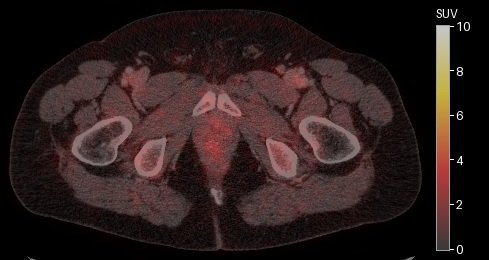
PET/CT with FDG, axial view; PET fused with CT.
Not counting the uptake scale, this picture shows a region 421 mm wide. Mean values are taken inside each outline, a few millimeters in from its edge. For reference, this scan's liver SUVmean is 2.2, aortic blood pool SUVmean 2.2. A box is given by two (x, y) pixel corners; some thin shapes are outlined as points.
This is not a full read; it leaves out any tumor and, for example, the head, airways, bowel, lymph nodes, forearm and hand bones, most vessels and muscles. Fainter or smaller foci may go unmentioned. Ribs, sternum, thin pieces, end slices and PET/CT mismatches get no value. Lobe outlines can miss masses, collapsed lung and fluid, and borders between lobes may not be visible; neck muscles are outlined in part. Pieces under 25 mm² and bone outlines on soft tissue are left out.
Pelvis.
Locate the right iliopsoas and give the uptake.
At (102, 86)-(128, 113); SUVmean 0.8.
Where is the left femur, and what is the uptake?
At (299, 116)-(359, 163); SUVmean 0.6.
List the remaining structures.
Left iliopsoas: (305, 89)-(325, 113); SUVmean 0.9
Right femur: (72, 116)-(132, 165); SUVmean 0.6
Left ischium: (266, 138)-(296, 178); SUVmean 1.5
Left gluteus maximus: (243, 166)-(370, 224); SUVmean 0.7
Left pubic body: (217, 92)-(241, 116); SUVmean 1.4
Right gluteus maximus: (65, 165)-(187, 224); SUVmean 0.6
Right ischium: (134, 137)-(165, 176); SUVmean 1.2
Right pubic body: (193, 91)-(215, 114)
Coccyx or lowest sacrum: (213, 191)-(221, 204)